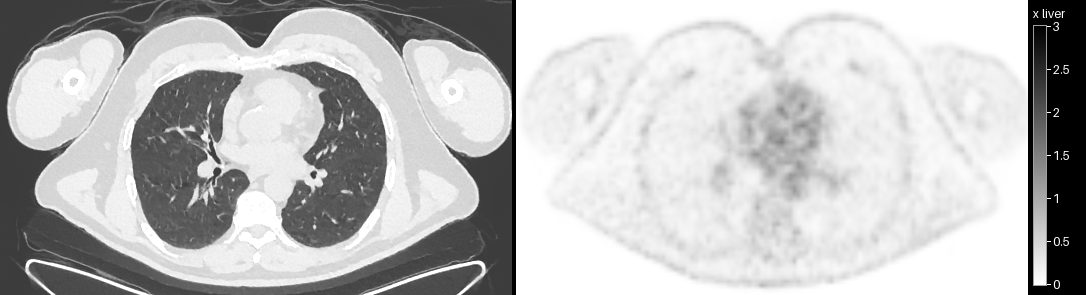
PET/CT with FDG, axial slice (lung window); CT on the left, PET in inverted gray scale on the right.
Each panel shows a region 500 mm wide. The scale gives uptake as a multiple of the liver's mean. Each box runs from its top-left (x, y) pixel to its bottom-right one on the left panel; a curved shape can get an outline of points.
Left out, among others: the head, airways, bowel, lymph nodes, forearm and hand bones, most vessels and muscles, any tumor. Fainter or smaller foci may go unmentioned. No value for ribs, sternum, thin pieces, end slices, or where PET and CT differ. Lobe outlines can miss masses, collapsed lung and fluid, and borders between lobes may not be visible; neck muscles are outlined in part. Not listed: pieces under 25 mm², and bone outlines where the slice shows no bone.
Thoracic level.
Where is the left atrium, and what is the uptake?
At (240, 140) to (291, 169); mean uptake 0.9 times the liver's.
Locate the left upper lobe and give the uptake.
At (281, 61) to (386, 169); mean uptake 0.2 times the liver's.
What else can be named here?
Sternum: (239, 55) to (272, 69)
Right humerus: (63, 67) to (85, 94); mean uptake 0.2 times the liver's
Right atrium: (221, 96) to (240, 130); mean uptake 0.9 times the liver's
Left humerus: (441, 78) to (463, 103); mean uptake 0.2 times the liver's
Right ribs: (155, 65) to (182, 86) and (124, 117) to (133, 149) and (126, 174) to (136, 204) and (226, 218) to (240, 242) and (141, 222) to (174, 255)
Right ventricle: (254, 77) to (302, 118); mean uptake 0.8 times the liver's
Left lower lobe: (281, 156) to (386, 247); mean uptake 0.2 times the liver's
Right lower lobe: (132, 161) to (248, 249); mean uptake 0.2 times the liver's
Right deep back muscles: (212, 242) to (251, 264); mean uptake 0.3 times the liver's
Left deep back muscles: (263, 244) to (307, 266); mean uptake 0.3 times the liver's
Right middle lobe: (130, 70) to (240, 165); mean uptake 0.2 times the liver's
Aorta: (239, 109) to (278, 138) and (264, 173) to (292, 200); mean uptake 0.9 times the liver's
Myocardium: (291, 110) to (316, 133)
Left ribs: (328, 57) to (354, 75) and (380, 104) to (393, 138) and (385, 159) to (394, 189) and (346, 208) to (379, 249) and (273, 219) to (297, 246)
Vertebrae (parts of three levels): (238, 193) to (275, 226) and (264, 232) to (272, 235) and (239, 235) to (275, 247) and (253, 253) to (260, 261)